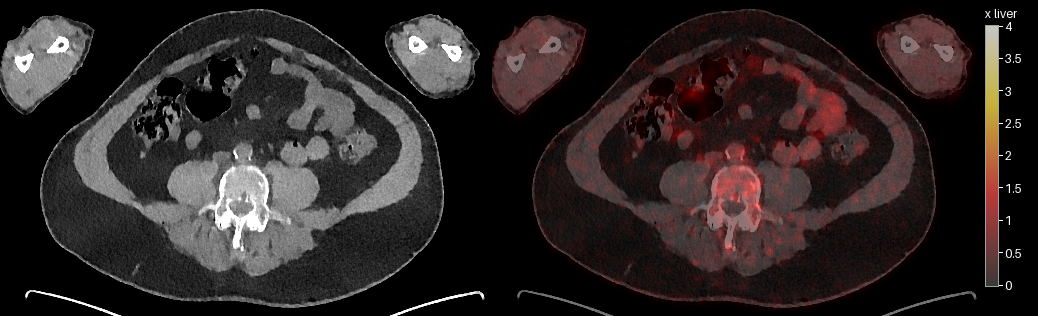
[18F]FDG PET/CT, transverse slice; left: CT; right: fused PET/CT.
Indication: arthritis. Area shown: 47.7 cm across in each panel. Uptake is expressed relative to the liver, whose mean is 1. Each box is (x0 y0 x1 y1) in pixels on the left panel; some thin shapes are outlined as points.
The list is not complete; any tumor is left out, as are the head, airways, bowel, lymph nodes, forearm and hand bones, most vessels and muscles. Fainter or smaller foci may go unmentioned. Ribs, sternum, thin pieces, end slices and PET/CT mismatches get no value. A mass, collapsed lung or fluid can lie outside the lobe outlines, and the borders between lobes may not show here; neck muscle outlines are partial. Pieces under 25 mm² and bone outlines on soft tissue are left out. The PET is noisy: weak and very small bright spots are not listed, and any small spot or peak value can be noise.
Abdominal level.
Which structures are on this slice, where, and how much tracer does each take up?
| Structure | Location | Uptake |
|---|---|---|
| aorta | (233 143 252 162) | about 0.8 x liver |
| IVC | (213 152 229 162) | - |
| left paraspinal muscles | (246 222 310 272) | about 0.3 x liver |
| right paraspinal muscles | (171 218 231 269) | about 0.2 x liver |
| left psoas muscle | (268 164 314 210) | about 0.2 x liver |
| right psoas muscle | (172 162 216 204) | about 0.2 x liver |
| vertebrae (parts of two levels) | outline 233,166 257,167 268,183 266,205 289,219 282,222 269,218 261,228 252,218 245,220 238,249 232,246 235,237 232,217 216,222 212,211 198,214 202,207 214,206 218,202 219,183 and (222 219 228 225) and (249 219 257 228) | about 0.9 x liver |